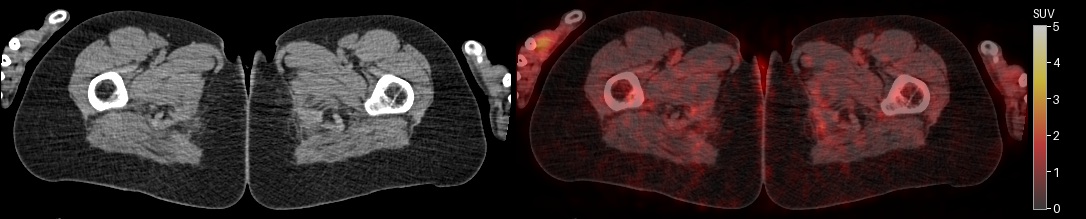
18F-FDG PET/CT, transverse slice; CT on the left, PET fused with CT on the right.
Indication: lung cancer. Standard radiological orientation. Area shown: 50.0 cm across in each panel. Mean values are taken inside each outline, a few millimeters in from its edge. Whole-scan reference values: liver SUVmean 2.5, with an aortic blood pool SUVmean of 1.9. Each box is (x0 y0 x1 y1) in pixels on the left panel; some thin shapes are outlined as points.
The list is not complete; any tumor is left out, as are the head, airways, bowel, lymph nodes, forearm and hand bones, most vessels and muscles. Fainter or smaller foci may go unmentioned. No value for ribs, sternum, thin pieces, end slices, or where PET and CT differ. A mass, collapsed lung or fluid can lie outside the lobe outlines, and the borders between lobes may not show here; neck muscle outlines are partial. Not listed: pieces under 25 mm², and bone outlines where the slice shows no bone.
Level of the upper thighs, below the pelvic bones.
The left gluteus maximus is at (298 121 407 163), mean SUV 0.6. Right gluteus maximus, (91 113 196 162), mean SUV 0.6. The left femur is at (365 74 413 114), mean SUV 1.0. Right femur (88 71 127 110): mean SUV 1.1.